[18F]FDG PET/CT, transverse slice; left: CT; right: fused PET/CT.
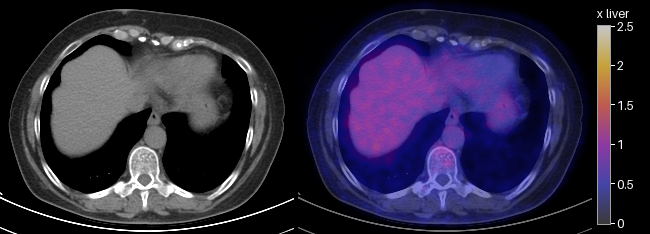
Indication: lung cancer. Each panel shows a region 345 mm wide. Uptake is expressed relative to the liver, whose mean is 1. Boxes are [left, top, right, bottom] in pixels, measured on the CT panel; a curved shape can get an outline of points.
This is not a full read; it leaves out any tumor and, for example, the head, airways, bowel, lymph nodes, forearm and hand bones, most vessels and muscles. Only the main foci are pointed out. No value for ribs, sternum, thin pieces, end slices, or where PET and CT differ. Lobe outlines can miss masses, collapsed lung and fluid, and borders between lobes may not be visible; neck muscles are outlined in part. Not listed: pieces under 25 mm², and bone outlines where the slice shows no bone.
Level of the lung bases and upper abdomen.
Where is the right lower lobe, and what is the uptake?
Outline 61,64 59,81 50,91 47,125 51,143 63,157 80,159 98,152 112,138 122,121 149,109 142,134 126,154 123,171 114,183 94,192 81,192 63,183 45,160 40,136 40,113 45,89; mean uptake 0.4 times the liver's.
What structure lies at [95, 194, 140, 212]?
Right deep back muscles, mean uptake 0.3 times the liver's.
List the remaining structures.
Inferior vena cava: [126, 95, 144, 112]; mean uptake 0.8 times the liver's
Left ventricle: [200, 61, 208, 71]
Sternum: [152, 40, 158, 45] and [139, 37, 146, 40]
Myocardium: [187, 53, 216, 90]
Left lower lobe: [162, 62, 251, 192]; mean uptake 0.3 times the liver's
Aorta: [144, 126, 166, 148]; mean uptake 0.7 times the liver's
Left ribs: [238, 58, 250, 73] and [251, 90, 256, 106] and [245, 128, 252, 148] and [160, 172, 193, 197] and [207, 174, 236, 199]
Right ventricle: [154, 55, 195, 88]; mean uptake 0.6 times the liver's
Vertebrae (parts of two levels): [118, 147, 168, 196] and [141, 191, 148, 206]; mean uptake 0.7 times the liver's
Liver: [52, 45, 144, 151]; mean uptake on this slice 0.9 times the whole liver's mean
Right ribs: [61, 42, 78, 56] and [40, 76, 48, 94] and [35, 118, 39, 138] and [43, 165, 65, 191] and [89, 182, 123, 197]
Right middle lobe: outline 99,35 124,41 128,44 128,52 98,42 63,61 86,41
Stomach: [193, 100, 217, 128]
Left upper lobe: [223, 56, 234, 62]
Left deep back muscles: [148, 193, 193, 211]; mean uptake 0.3 times the liver's